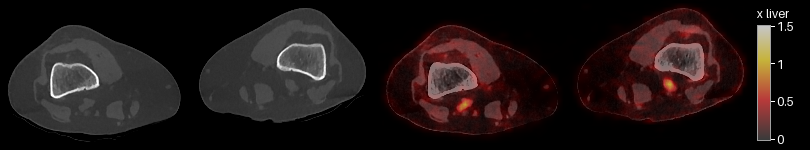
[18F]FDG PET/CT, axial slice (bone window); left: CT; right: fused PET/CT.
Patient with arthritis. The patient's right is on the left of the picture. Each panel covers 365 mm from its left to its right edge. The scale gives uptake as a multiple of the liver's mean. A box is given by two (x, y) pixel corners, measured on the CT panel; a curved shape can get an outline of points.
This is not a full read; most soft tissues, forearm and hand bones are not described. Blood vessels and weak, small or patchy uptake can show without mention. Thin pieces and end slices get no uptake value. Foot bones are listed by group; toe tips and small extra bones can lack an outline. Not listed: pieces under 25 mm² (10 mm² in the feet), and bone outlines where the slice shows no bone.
At or near the knees.
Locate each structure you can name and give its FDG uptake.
Anatomy and uptake:
- Left femur: (276, 42)-(327, 79); mean uptake 0.1 times the liver's
- Right femur: (49, 61)-(100, 98); mean uptake 0.1 times the liver's